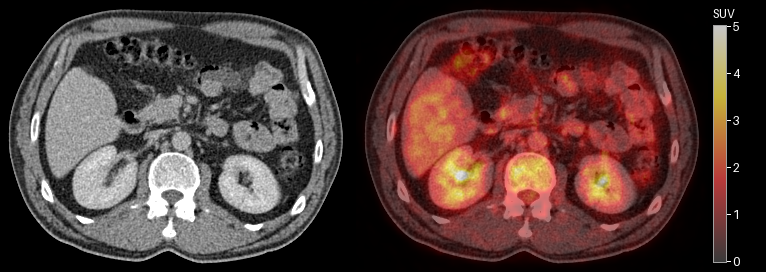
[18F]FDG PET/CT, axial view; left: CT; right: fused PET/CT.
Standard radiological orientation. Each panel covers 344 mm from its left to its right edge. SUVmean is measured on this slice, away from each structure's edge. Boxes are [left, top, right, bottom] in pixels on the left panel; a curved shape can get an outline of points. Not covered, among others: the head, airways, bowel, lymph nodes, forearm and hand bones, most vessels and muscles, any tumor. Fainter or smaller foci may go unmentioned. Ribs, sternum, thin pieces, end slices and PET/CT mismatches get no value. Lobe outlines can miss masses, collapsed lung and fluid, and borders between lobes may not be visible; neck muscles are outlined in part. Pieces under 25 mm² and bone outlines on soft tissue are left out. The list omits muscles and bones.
The slice passes through the abdomen.
On this slice:
Left kidney: [219, 154, 278, 213]; SUVmean 2.0
Right kidney: [73, 145, 137, 208]; SUVmean 2.6
Liver: [45, 68, 120, 176]; SUVmean 2.0
Pancreas: [141, 96, 178, 122]; SUVmean 1.6
Aorta: [172, 131, 191, 150]; SUVmean 1.9
Inferior vena cava: [144, 131, 160, 139]
On PET there is increased uptake at [240, 177, 251, 187], in or next to the left kidney (peak above SUV 5, the top of the scale). On PET there is increased uptake at [96, 168, 112, 180], in or next to the right kidney (peak above SUV 5, the top of the scale).